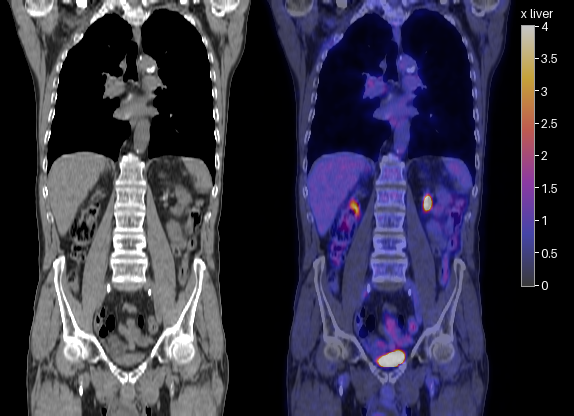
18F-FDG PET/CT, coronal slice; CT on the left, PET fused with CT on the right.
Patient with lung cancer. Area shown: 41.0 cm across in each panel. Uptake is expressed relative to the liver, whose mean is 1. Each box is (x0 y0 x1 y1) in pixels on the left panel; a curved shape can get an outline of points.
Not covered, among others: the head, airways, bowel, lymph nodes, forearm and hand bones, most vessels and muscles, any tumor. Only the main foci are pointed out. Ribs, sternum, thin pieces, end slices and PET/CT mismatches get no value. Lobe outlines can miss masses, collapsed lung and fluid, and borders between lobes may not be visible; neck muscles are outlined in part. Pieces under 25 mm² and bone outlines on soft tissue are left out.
The plane lies in the middle of the trunk.
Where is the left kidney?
At (171 188 190 215).
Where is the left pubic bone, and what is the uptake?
At (128 363 146 384); mean uptake 0.5 times the liver's.
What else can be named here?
Vertebrae (parts of 8 levels): (109 0 141 15) and (142 0 157 5) and (128 16 144 24) and (122 153 136 162) and (116 163 144 184) and (115 188 144 209) and (114 213 144 230) and (112 235 145 255) and (111 260 146 281); mean uptake 0.8 times the liver's
Left iliopsoas: outline 148,191 151,194 154,209 171,256 175,300 178,299 188,284 191,275 195,278 195,284 188,302 185,303 185,306 177,316 177,321 171,324 170,327 166,327 164,324 153,281 153,256 147,227 146,197 and (180 363 197 377); mean uptake 0.4 times the liver's
Right gluteus medius: (32 278 53 349); mean uptake 0.3 times the liver's
Left scapula: (212 9 224 15)
Right clavicle: (77 0 86 8)
Right iliac vein: (96 282 108 309)
Right humerus: (26 0 53 15); mean uptake 0.1 times the liver's
Right iliopsoas: outline 111,194 113,202 111,206 109,246 102,290 97,306 91,316 89,331 84,334 81,328 78,327 75,316 67,302 62,284 62,275 65,275 67,287 72,296 76,300 81,300 85,263 95,237 95,231 98,230 103,213 106,212 106,206 and (59 363 74 377); mean uptake 0.3 times the liver's
Left ribs: (186 16 193 24) and (202 38 207 46) and (208 53 212 62) and (210 72 215 80) and (212 91 216 99) and (213 109 218 121) and (214 131 218 140) and (215 156 218 168) and (212 188 217 196) and (205 213 210 221)
Left femur: (172 341 193 362); mean uptake 0.2 times the liver's
Right gluteus minimus: (49 297 59 343); mean uptake 0.3 times the liver's
Left atrium: (121 100 141 115)
Left ilium, acetabulum and superior pubic ramus: outline 194,260 201,260 205,268 192,322 193,340 180,340 170,359 164,359 163,362 159,362 158,359 150,359 152,350 158,343 159,338 163,332 167,331 167,328 172,328 173,325 177,324 181,313 192,296 196,284; mean uptake 0.3 times the liver's
Left gluteus medius: (202 275 221 346); mean uptake 0.4 times the liver's
Left upper lobe: (142 9 212 105); mean uptake 0.2 times the liver's
Left lower lobe: (149 103 215 177); mean uptake 0.3 times the liver's
Left iliac vein: outline 146,278 150,278 155,288 161,316 160,324 156,321 152,291 144,287
Liver: (48 153 106 237); mean uptake on this slice 1.0 times the whole liver's mean
Right upper lobe: (57 16 131 96); mean uptake 0.2 times the liver's
Right femur: (64 344 80 362)
Right adrenal gland: (106 163 110 171)
Aorta: (134 119 149 152) and (139 56 153 68); mean uptake 0.8 times the liver's
Left gluteus minimus: (195 300 209 349); mean uptake 0.4 times the liver's
Right lower lobe: (47 103 130 168); mean uptake 0.2 times the liver's
Right ilium, acetabulum and superior pubic ramus: outline 59,256 64,256 61,287 70,312 75,319 75,324 80,332 84,332 85,335 93,335 109,363 116,366 120,372 125,372 127,381 124,384 119,381 116,374 113,374 108,362 104,362 103,359 98,359 97,362 83,359 77,347 73,346 72,343 66,343 64,340 62,316 54,284 53,263 59,259; mean uptake 0.3 times the liver's
Left clavicle: (180 0 187 2)
Spleen: (181 156 212 193); mean uptake 0.9 times the liver's
Left humerus: (211 0 238 12); mean uptake 0.2 times the liver's
Right middle lobe: (55 91 108 118); mean uptake 0.2 times the liver's
Right ribs: outline 104,3 111,3 113,8 110,8 109,12 105,12 101,18 97,19 97,21 92,21 91,24 91,19 93,16 97,15 99,9 102,8 and (74 34 82 43) and (62 50 66 58) and (56 63 61 71) and (53 78 58 87) and (51 94 56 102) and (48 109 53 121) and (45 131 49 143) and (43 156 46 171) and (43 188 46 196) and (47 213 52 218)
Pulmonary artery: (105 78 124 96) and (144 78 160 87); mean uptake 0.9 times the liver's
Urinary bladder: (109 350 144 365); peak above 4 times the liver's mean, the top of the scale
Increased uptake in or close to the urinary bladder lies at (117 350 144 365); peak above 4 times the liver's mean, the top of the scale. Increased uptake in or close to the left kidney lies at (163 194 172 212); peak above 4 times the liver's mean, the top of the scale.
Further areas of uptake in the abdomen or pelvis: (89 200 98 215); peak uptake 3.6 times the liver's mean.